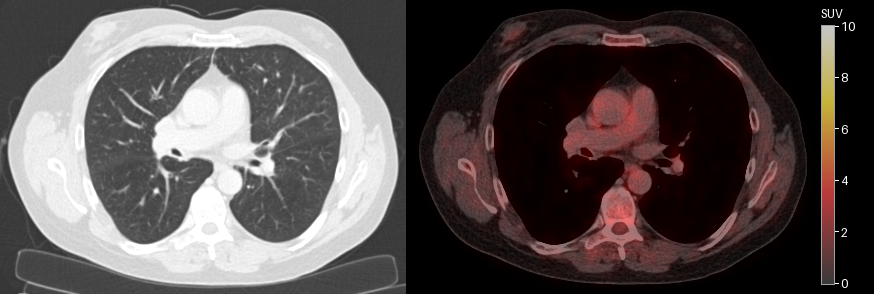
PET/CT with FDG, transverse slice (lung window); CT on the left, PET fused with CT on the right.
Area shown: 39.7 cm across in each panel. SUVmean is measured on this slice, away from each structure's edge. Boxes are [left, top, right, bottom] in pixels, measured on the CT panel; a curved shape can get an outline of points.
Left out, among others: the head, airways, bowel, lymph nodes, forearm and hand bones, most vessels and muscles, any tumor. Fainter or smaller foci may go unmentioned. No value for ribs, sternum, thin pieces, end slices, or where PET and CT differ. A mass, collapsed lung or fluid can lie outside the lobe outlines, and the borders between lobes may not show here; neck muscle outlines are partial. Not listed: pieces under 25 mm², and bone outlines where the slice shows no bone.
The slice passes through the chest.
| Structure | Location | Uptake |
|---|---|---|
| lower lobe of the left lung | [229, 135, 339, 242] | mean SUV 0.3 |
| lower lobe of the right lung | [89, 155, 213, 243] | mean SUV 0.4 |
| upper lobe of the left lung | [213, 44, 339, 156] | mean SUV 0.3 |
| upper lobe of the right lung | [85, 46, 213, 173] | mean SUV 0.3 |
| aorta | [182, 89, 218, 123] and [217, 169, 241, 194] | mean SUV 1.8 |
| pulmonary artery | [160, 86, 245, 150] and [265, 160, 273, 170] | mean SUV 1.7 |
| left paraspinal muscles | [217, 243, 259, 265] | mean SUV 1.1 |
| right paraspinal muscles | [163, 243, 205, 265] | mean SUV 1.4 |
| left scapula | outline 362,162 366,165 364,176 354,187 343,205 338,207 | - |
| right scapula | outline 52,158 58,160 62,164 65,170 66,189 70,197 76,203 85,208 84,212 80,211 69,198 65,190 65,182 62,176 49,168 48,161 | - |
| sternum | [192, 33, 234, 45] | - |
| vertebrae (parts of two levels) | [176, 189, 232, 248] and [208, 246, 215, 259] | mean SUV 2.9 |
| right ribs | [88, 61, 108, 90] and [76, 124, 84, 150] and [83, 178, 98, 210] and [184, 217, 191, 227] and [122, 240, 165, 253] | - |
| left ribs | [308, 55, 330, 76] and [339, 109, 347, 131] and [336, 158, 344, 182] and outline 325,212 324,219 313,236 301,247 288,250 299,243 300,235 304,234 313,225 314,221 | - |